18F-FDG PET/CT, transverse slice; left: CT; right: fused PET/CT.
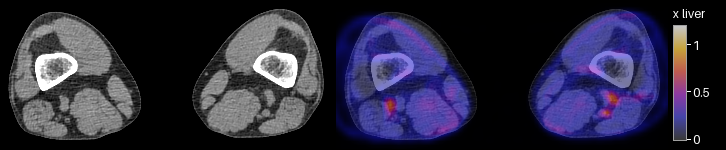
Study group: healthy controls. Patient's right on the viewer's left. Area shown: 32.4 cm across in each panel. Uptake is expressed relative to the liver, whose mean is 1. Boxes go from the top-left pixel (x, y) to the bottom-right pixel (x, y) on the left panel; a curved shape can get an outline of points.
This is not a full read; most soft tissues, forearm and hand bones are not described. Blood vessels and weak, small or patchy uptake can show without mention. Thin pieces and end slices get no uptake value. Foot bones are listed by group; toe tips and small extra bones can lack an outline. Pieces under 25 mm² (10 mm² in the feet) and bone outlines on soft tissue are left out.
Thighs.
The left femur is at (253, 51) to (297, 87), mean uptake 0.1 times the liver's. Right femur, (35, 52) to (77, 90), mean uptake 0.2 times the liver's.